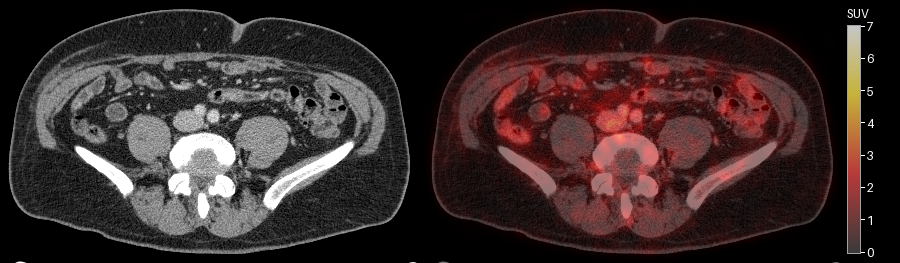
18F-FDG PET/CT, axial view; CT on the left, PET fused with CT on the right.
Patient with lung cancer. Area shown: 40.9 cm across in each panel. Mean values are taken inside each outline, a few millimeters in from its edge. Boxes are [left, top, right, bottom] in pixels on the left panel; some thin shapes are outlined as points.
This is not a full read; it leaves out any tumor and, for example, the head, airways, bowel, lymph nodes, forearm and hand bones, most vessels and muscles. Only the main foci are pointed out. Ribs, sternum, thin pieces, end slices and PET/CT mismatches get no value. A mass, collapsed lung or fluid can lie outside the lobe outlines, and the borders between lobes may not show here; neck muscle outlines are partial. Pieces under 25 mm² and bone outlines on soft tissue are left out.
Lower abdomen, at the iliac crests.
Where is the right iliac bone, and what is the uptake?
Outline 76,147 90,151 124,173 132,182 132,190 123,195 105,173 80,156; mean SUV 1.0.
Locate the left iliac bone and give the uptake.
Outline 347,142 352,142 352,147 341,160 294,184 273,209 266,206 263,201 266,191 279,179 318,161; mean SUV 1.2.
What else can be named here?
Right psoas muscle: [128, 116, 169, 161]; mean SUV 0.7
Left common iliac artery: [206, 110, 219, 123]
Right paraspinal muscles: [134, 188, 195, 232]; mean SUV 0.9
Right common iliac artery: [194, 105, 205, 116]
IVC: [174, 111, 196, 130]
Left psoas muscle: [237, 117, 285, 164]; mean SUV 1.0
Left paraspinal muscles: [211, 196, 262, 235]; mean SUV 0.9
Vertebrae (parts of two levels): [170, 133, 235, 166] and [168, 174, 189, 190] and [216, 176, 235, 195] and [174, 181, 189, 193] and [210, 182, 225, 195] and [199, 194, 209, 217]